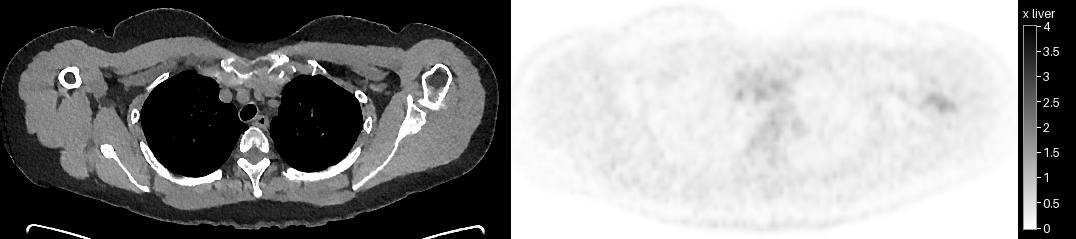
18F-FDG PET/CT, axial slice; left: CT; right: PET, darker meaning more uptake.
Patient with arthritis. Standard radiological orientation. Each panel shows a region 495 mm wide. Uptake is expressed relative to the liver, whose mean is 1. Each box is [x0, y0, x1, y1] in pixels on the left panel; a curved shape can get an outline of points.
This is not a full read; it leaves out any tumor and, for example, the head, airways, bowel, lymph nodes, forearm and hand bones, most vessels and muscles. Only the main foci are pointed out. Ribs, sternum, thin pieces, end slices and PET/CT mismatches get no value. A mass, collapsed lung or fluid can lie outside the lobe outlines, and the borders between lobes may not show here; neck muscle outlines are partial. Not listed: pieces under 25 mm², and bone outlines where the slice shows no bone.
The slice passes through the chest.
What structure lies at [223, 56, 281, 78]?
Sternum.
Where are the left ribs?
At [308, 61, 325, 74] and [355, 91, 367, 102] and [363, 117, 371, 133] and outline 358,148 359,153 353,162 331,176 300,179 289,178 284,173 288,169 300,172 328,171.
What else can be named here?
Right ribs: [147, 74, 168, 90] and [132, 111, 139, 123] and outline 141,141 154,159 174,177 199,178 215,171 221,171 221,176 194,185 178,184 152,167 141,150
Right deep back muscles: [218, 171, 250, 196]; mean uptake 0.3 times the liver's
Left humerus: [421, 63, 452, 109]; mean uptake 0.4 times the liver's
Left deep back muscles: [261, 171, 293, 194]; mean uptake 0.4 times the liver's
Vertebra: [240, 128, 268, 151] and outline 240,158 247,160 251,165 256,165 263,158 270,161 257,180 259,196 254,194 254,185 248,172 238,165 237,161; mean uptake 0.6 times the liver's
Left scapula: outline 410,99 423,111 424,122 420,129 415,135 405,136 384,167 355,188 390,155 410,112; mean uptake 0.3 times the liver's
Left upper lobe: [272, 73, 363, 170]; mean uptake 0.2 times the liver's
Left lower lobe: [293, 166, 320, 172]
Right scapula: outline 103,145 111,146 120,164 128,171 132,179 138,185 146,186 148,190 141,190 136,187 117,162 106,158 101,152 101,146
Right humerus: [58, 67, 80, 87]; mean uptake 0.2 times the liver's
Right upper lobe: [140, 70, 248, 178]; mean uptake 0.2 times the liver's